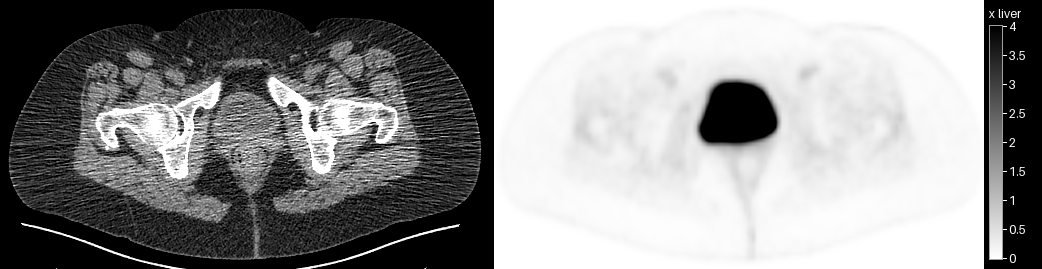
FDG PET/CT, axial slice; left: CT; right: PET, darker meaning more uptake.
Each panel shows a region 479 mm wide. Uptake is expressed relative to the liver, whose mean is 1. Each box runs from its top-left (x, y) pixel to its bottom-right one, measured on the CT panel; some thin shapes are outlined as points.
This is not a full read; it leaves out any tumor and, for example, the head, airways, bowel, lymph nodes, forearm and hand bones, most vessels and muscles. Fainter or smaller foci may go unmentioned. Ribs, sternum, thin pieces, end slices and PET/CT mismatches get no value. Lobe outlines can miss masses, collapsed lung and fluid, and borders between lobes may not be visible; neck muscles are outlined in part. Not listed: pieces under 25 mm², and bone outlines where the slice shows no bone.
The slice passes through the pelvis.
[{"structure": "urinary bladder", "location": "(213, 91) to (278, 135)", "uptake": "peak above 4 times the liver's mean, the top of the scale"}, {"structure": "left femoral artery", "location": "(316, 67) to (321, 72)"}, {"structure": "right femoral artery", "location": "(166, 70) to (173, 78)"}, {"structure": "left femoral vein", "location": "(303, 67) to (315, 81)"}, {"structure": "right femoral vein", "location": "(173, 73) to (185, 84)"}, {"structure": "left gluteus maximus", "location": "outline (406, 134) (412, 137) (416, 150) (415, 164) (409, 170) (322, 209) (293, 213) (280, 210) (279, 201) (286, 194) (330, 179) (366, 156) (389, 148)", "uptake": "mean uptake 0.2 times the liver's"}, {"structure": "right gluteus maximus", "location": "outline (85, 144) (90, 144) (105, 156) (128, 160) (186, 193) (219, 202) (224, 213) (216, 220) (206, 220) (162, 209) (94, 180) (79, 166) (80, 148)", "uptake": "mean uptake 0.2 times the liver's"}, {"structure": "right gluteus medius", "location": "(88, 100) to (98, 116)"}, {"structure": "left iliopsoas", "location": "(325, 70) to (355, 95)", "uptake": "mean uptake 0.4 times the liver's"}, {"structure": "right iliopsoas", "location": "(142, 71) to (165, 95)", "uptake": "mean uptake 0.3 times the liver's"}, {"structure": "left acetabulum, superior pubic ramus and ischium", "location": "outline (269, 77) (275, 77) (286, 87) (315, 102) (318, 107) (308, 117) (313, 130) (321, 127) (335, 134) (332, 164) (327, 172) (319, 173) (313, 169) (299, 107) (295, 103) (280, 106) (268, 87)", "uptake": "mean uptake 0.5 times the liver's"}, {"structure": "right acetabulum, superior pubic ramus and ischium", "location": "outline (214, 82) (219, 82) (219, 86) (210, 107) (200, 109) (193, 117) (187, 175) (174, 178) (166, 170) (162, 154) (157, 150) (157, 145) (181, 134) (185, 127) (182, 116) (173, 110) (173, 105) (201, 93)", "uptake": "mean uptake 0.5 times the liver's"}, {"structure": "left femur", "location": "(318, 98) to (398, 142)", "uptake": "mean uptake 0.3 times the liver's"}, {"structure": "right femur", "location": "(95, 103) to (177, 148)", "uptake": "mean uptake 0.3 times the liver's"}]